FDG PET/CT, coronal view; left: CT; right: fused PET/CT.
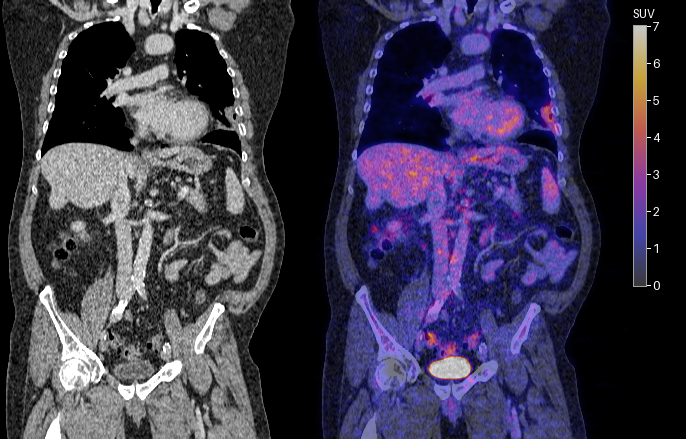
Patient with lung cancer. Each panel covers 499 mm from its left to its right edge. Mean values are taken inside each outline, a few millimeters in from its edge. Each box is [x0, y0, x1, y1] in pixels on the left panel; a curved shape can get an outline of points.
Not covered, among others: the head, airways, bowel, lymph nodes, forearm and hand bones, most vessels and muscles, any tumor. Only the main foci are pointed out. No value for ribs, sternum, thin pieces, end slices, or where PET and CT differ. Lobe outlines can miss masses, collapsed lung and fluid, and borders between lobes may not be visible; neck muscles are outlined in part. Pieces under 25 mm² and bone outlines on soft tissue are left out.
The plane lies in the middle of the trunk.
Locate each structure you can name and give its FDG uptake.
[{"structure": "left adrenal gland", "location": "[168, 201, 173, 203]"}, {"structure": "urinary bladder", "location": "[113, 360, 153, 378]", "uptake": "peak above SUV 7, the top of the scale"}, {"structure": "right kidney", "location": "[70, 219, 85, 237]"}, {"structure": "liver", "location": "[41, 143, 117, 209] and [157, 146, 189, 157] and [126, 156, 135, 177]", "uptake": "SUVmean 2.7"}, {"structure": "left lower lobe", "location": "[202, 129, 240, 153]", "uptake": "SUVmean 0.3, well below the liver"}, {"structure": "right lower lobe", "location": "[41, 109, 132, 153]", "uptake": "SUVmean 0.5, well below the liver"}, {"structure": "right middle lobe", "location": "[53, 92, 121, 117]", "uptake": "SUVmean 0.6, well below the liver"}, {"structure": "left upper lobe", "location": "[174, 30, 231, 123]", "uptake": "SUVmean 0.7, well below the liver"}, {"structure": "right upper lobe", "location": "[55, 23, 133, 100]", "uptake": "SUVmean 0.4, well below the liver"}, {"structure": "pancreas", "location": "[186, 189, 205, 211]", "uptake": "SUVmean 1.5, below the liver"}, {"structure": "spleen", "location": "[225, 167, 243, 213]", "uptake": "SUVmean 2.5, similar to the liver"}, {"structure": "stomach", "location": "[149, 146, 211, 173]", "uptake": "SUVmean 2.0; in or next to it: peak SUV 5.3 in this picture"}, {"structure": "left thyroid lobe", "location": "[158, 0, 171, 12]", "uptake": "SUVmean 1.1, below the liver"}, {"structure": "right thyroid lobe", "location": "[140, 0, 150, 8]"}, {"structure": "myocardium", "location": "outline 181,94 191,96 203,103 208,113 208,123 207,127 196,138 185,142 174,142 167,138 167,133 187,133 195,128 199,121 197,111 192,106 184,102 175,102 175,98", "uptake": "SUVmean 1.9, below the liver"}, {"structure": "left atrium", "location": "[130, 90, 172, 132]", "uptake": "SUVmean 2.1, below the liver"}, {"structure": "right atrium", "location": "[138, 124, 143, 130]"}, {"structure": "left ventricle", "location": "[168, 103, 198, 132]", "uptake": "SUVmean 2.6, similar to the liver"}, {"structure": "aorta", "location": "[132, 214, 152, 282] and [145, 34, 172, 53]", "uptake": "SUVmean 1.9, below the liver"}, {"structure": "left common iliac artery", "location": "[136, 281, 145, 299]"}, {"structure": "left external iliac artery", "location": "[163, 343, 170, 352]"}, {"structure": "right iliac artery", "location": "outline 132,283 135,283 135,288 126,305 123,306 120,318 115,322 110,322 110,313 124,295 127,294 and [100, 330, 105, 339]", "uptake": "SUVmean 2.0, below the liver"}, {"structure": "left external iliac or femoral vein", "location": "[160, 351, 170, 359]"}, {"structure": "right common iliac vein", "location": "[116, 287, 126, 299]", "uptake": "SUVmean 2.0, below the liver"}, {"structure": "right iliac vein", "location": "[99, 340, 107, 350]"}, {"structure": "inferior vena cava", "location": "[110, 152, 131, 286] and [138, 131, 144, 136] and [131, 139, 135, 143]", "uptake": "SUVmean 2.1, below the liver"}, {"structure": "portal and splenic vein", "location": "[178, 186, 189, 198]"}, {"structure": "pulmonary artery", "location": "[108, 66, 167, 93]", "uptake": "SUVmean 1.8, below the liver"}, {"structure": "right gluteus medius", "location": "[28, 304, 45, 372]", "uptake": "SUVmean 0.8"}, {"structure": "left gluteus minimus", "location": "[213, 319, 222, 335] and [210, 343, 213, 350]"}, {"structure": "right gluteus minimus", "location": "[43, 313, 58, 361]", "uptake": "SUVmean 0.9"}, {"structure": "left iliopsoas", "location": "[165, 306, 211, 393]", "uptake": "SUVmean 1.0"}, {"structure": "right iliopsoas", "location": "[57, 272, 111, 348] and [63, 398, 69, 408]", "uptake": "SUVmean 1.2"}, {"structure": "left pubic bone", "location": "outline 173,360 180,360 181,369 179,372 170,380 160,380 144,399 140,399 136,395 136,385 142,385 148,381 167,362 172,362", "uptake": "SUVmean 1.4"}, {"structure": "left ilium", "location": "outline 216,302 223,306 223,310 213,321 210,337 204,343 203,352 196,354 194,345 197,334 207,324", "uptake": "SUVmean 1.9"}, {"structure": "right ilium and acetabulum", "location": "outline 46,285 50,287 53,307 62,322 87,349 92,351 105,371 102,378 97,382 92,380 91,371 89,371 89,374 81,363 62,359 63,343 49,311 39,297", "uptake": "SUVmean 1.5"}, {"structure": "right pubic bone", "location": "[118, 385, 133, 399]", "uptake": "SUVmean 1.2"}, {"structure": "left clavicle", "location": "[184, 0, 198, 12]", "uptake": "SUVmean 1.1"}, {"structure": "right clavicle", "location": "[107, 0, 115, 3]"}, {"structure": "right femur", "location": "[59, 358, 89, 389] and [45, 415, 59, 438]", "uptake": "SUVmean 0.8"}, {"structure": "right ribs", "location": "[107, 17, 118, 20] and [84, 23, 91, 27] and [68, 34, 76, 38] and [59, 51, 65, 57] and [53, 69, 60, 76] and [51, 86, 55, 93] and [48, 103, 53, 112] and [43, 122, 47, 132] and [37, 150, 40, 158] and [32, 186, 36, 192]"}, {"structure": "left ribs", "location": "[188, 24, 199, 29] and [211, 34, 217, 38] and [219, 51, 226, 57] and [227, 68, 234, 76] and [232, 88, 238, 97] and [235, 107, 241, 115] and [238, 124, 243, 134] and [242, 152, 246, 160] and [246, 178, 248, 181]"}]
There is a focus of increased uptake in the chest, left of the midline, next to a left rib (peak SUV 4.2 in this picture), at [228, 107, 234, 113]. There is a focus of increased uptake in the chest, left of the midline (peak SUV 4.0 in this picture), at [232, 118, 235, 121].
There is also increased uptake at [112, 334, 117, 342] and [132, 349, 135, 352] (highest among them: peak SUV 5.2 in this picture), outside the named organs.